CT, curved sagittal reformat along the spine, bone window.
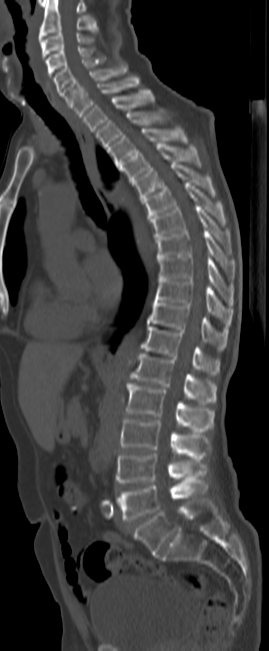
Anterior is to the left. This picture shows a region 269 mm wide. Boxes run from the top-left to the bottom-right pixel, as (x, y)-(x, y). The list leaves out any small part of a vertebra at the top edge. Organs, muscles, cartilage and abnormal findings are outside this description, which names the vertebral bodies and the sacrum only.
Vertebral levels from the top down:
C2: (39, 0)-(61, 35) (only partly shown)
C3: (41, 36)-(64, 52)
C4: (47, 54)-(66, 69)
C5: (55, 69)-(70, 88)
C6: (62, 83)-(79, 100)
C7: (71, 92)-(91, 113)
T1: (85, 108)-(105, 127)
T2: (97, 125)-(119, 144)
T3: (109, 139)-(133, 160)
T4: (121, 155)-(149, 177)
T5: (136, 171)-(161, 196)
T6: (145, 190)-(172, 215)
T7: (154, 210)-(183, 233)
T8: (157, 235)-(191, 256)
T9: (159, 258)-(192, 278)
T10: (157, 280)-(192, 302)
T11: (151, 303)-(189, 328)
T12: (146, 328)-(180, 355)
L1: (136, 354)-(172, 383)
L2: (127, 384)-(163, 413)
L3: (120, 420)-(158, 447)
L4: (117, 456)-(155, 482)
L5: (119, 486)-(157, 518)
Sacrum and coccyx: (135, 513)-(246, 623)